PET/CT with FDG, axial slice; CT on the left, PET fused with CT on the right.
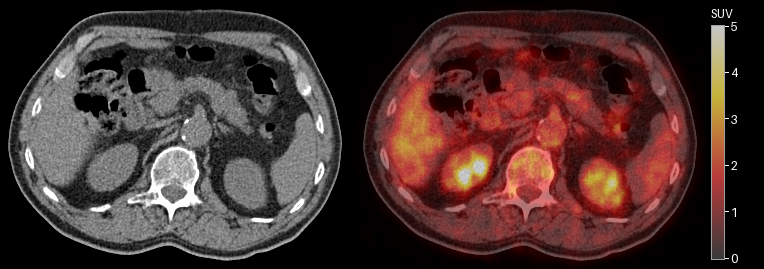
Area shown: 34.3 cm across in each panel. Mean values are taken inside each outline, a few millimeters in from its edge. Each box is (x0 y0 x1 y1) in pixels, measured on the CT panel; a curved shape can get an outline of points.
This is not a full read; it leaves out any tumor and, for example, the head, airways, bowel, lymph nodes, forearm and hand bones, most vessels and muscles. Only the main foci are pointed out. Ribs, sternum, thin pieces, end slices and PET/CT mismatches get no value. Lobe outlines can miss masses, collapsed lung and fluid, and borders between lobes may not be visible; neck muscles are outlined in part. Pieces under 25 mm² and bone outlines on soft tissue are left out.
Abdomen.
The left adrenal gland is at (217 122 231 133). Left kidney (223 157 267 209): SUVmean 2.8. Right kidney (88 144 137 190): SUVmean 3.4. Liver, (32 73 93 184) and (129 39 167 49), SUVmean 2.3. Pancreas outline 191,76 205,77 225,90 234,91 247,113 250,132 229,123 217,102 202,90 186,90 168,102 173,107 162,115 152,110 149,100 161,88: SUVmean 1.5. Spleen (271 113 314 204): SUVmean 1.4. Stomach: (145 70 171 87). The aorta is at (181 116 211 146), SUVmean 1.9. Inferior vena cava at (148 120 164 127). Portal and splenic vein at (211 100 220 113) and (169 97 179 104). Left deep back muscles, (177 210 256 246), SUVmean 0.9. The right deep back muscles are at (80 208 164 238), SUVmean 0.9. Left psoas at (203 177 210 192). The right psoas is at (140 177 144 184). The vertebra is at (129 147 199 220), SUVmean 2.3. Right ribs: (32 97 40 113) and (26 147 33 167) and (43 187 57 199) and (91 205 108 210). Left ribs: (303 87 310 93) and (317 114 322 132) and (315 162 324 183) and (291 199 304 212) and (252 217 273 221).
On PET there is increased uptake at (254 179 259 187), in or next to the left kidney (peak SUV 4.5 in this picture). On PET there is increased uptake at (103 159 129 184), in or next to the right kidney (peak above SUV 5, the top of the scale).